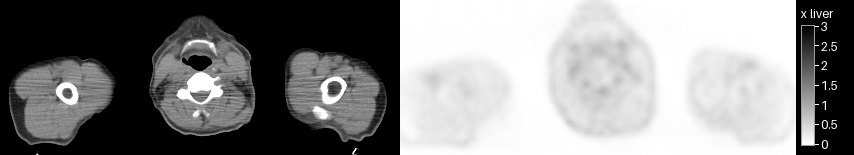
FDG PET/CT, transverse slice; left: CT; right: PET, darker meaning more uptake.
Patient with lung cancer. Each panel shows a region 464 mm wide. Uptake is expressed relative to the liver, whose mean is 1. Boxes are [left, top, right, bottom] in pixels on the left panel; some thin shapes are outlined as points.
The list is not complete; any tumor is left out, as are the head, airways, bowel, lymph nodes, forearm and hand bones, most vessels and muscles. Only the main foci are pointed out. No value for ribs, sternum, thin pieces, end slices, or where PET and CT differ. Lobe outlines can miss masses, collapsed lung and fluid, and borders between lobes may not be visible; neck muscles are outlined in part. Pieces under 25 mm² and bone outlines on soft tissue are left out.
Level of the middle cervical spine.
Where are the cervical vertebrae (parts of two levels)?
At [178, 74, 221, 104] and [193, 111, 198, 116].
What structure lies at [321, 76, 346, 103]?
Left humerus, mean uptake 0.3 times the liver's.
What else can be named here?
Left scapula: [314, 107, 327, 117]
Right humerus: [57, 82, 77, 104]; mean uptake 0.4 times the liver's